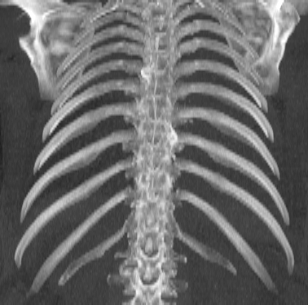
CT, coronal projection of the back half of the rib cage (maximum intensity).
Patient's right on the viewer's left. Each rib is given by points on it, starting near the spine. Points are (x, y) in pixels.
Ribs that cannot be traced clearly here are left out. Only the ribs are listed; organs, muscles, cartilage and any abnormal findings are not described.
Right 2nd rib: (127, 7)
Right 3rd rib: (128, 17) (108, 18)
Right 4th rib: (131, 33) (110, 31) (91, 42)
Right 5th rib: (132, 48) (111, 48) (90, 58)
Right 6th rib: (131, 65) (110, 65) (88, 77)
Right 7th rib: (129, 83) (108, 86) (86, 96)
Right 8th rib: (127, 108) (106, 112) (84, 122)
Right 9th rib: (126, 135) (104, 143) (83, 156)
Right 10th rib: (125, 164) (103, 176) (82, 191)
Right 11th rib: (123, 194) (102, 210) (80, 230)
Right 12th rib: (122, 231) (100, 249) (79, 261)
Left 2nd rib: (184, 1)
Left 3rd rib: (186, 11) (206, 11)
Left 4th rib: (189, 28) (210, 25)
Left 5th rib: (190, 45) (211, 45) (231, 56)
Left 6th rib: (189, 67) (210, 65) (230, 74)
Left 7th rib: (187, 89) (208, 88) (227, 97)
Left 8th rib: (185, 113) (206, 112) (226, 124)
Left 9th rib: (184, 138) (204, 144) (225, 156)
Left 10th rib: (183, 163) (203, 173) (224, 184)
Left 11th rib: (182, 194) (202, 205) (222, 222)
Left 12th rib: (180, 233) (200, 248) (220, 258)